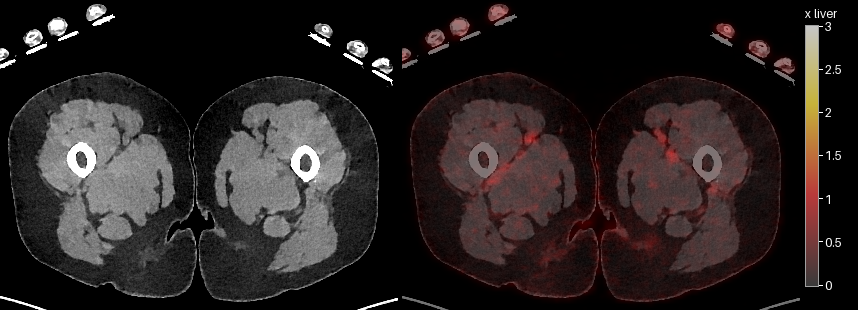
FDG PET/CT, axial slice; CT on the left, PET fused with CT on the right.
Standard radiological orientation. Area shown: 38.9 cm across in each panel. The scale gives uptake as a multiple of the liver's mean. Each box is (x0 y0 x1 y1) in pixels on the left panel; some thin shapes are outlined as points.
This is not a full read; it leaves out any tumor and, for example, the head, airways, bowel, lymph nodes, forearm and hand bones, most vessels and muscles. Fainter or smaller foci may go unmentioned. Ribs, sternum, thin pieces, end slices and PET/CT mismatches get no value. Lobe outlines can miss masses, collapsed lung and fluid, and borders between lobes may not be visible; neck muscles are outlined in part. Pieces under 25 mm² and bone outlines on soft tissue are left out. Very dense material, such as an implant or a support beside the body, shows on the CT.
Level of the upper thighs, below the pelvic bones.
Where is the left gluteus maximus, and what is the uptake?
At (278 202 331 267); mean uptake 0.2 times the liver's.
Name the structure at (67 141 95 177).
Right femur, mean uptake 0.2 times the liver's.
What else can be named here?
Left femur: (291 144 320 180); mean uptake 0.1 times the liver's
Right gluteus maximus: (63 207 105 258); mean uptake 0.2 times the liver's